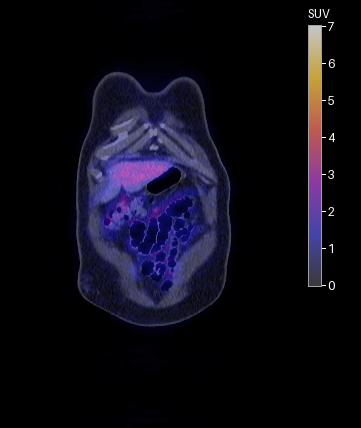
[18F]FDG PET/CT, coronal slice; PET fused with CT.
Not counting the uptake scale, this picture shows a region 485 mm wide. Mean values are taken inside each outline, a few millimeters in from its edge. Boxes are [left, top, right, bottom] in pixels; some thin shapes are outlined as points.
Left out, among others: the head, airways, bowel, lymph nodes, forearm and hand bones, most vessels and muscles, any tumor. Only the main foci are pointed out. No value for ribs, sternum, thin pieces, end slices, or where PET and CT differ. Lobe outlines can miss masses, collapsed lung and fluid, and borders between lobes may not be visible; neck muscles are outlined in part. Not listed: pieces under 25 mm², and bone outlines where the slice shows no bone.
The plane lies in the front part of the trunk.
[{"structure": "liver", "location": "[103, 160, 170, 200]", "uptake": "SUVmean 2.4"}, {"structure": "stomach", "location": "[145, 165, 182, 194]", "uptake": "SUVmean 0.2"}, {"structure": "sternum", "location": "[150, 130, 155, 134]"}]